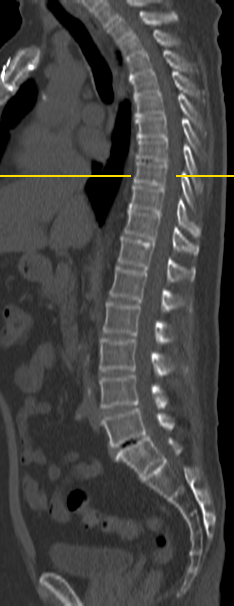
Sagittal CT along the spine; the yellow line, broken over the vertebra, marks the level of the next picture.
The line runs through the body of T9.
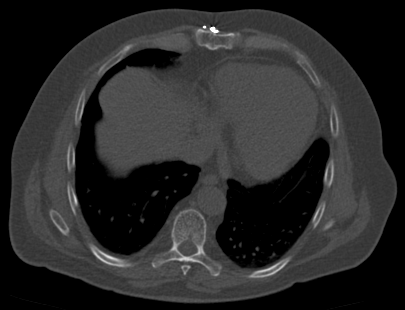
CT, axial slice, bone window.
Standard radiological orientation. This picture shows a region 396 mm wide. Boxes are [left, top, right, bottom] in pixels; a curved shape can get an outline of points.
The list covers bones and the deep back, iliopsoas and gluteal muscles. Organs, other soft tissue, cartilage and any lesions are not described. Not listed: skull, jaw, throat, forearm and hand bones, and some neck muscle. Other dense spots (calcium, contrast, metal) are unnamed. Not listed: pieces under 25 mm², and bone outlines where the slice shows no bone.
| Structure | Location |
|---|---|
| part of T8 | [181, 264, 189, 274] |
| T9 vertebra | outline 190,208 203,216 206,226 201,247 204,254 220,267 217,275 198,261 169,260 157,267 152,264 156,255 168,252 173,246 172,230 176,216 |
| left 5th rib | [299, 59, 320, 86] |
| left 6th rib | [330, 107, 337, 138] |
| left 7th rib | [324, 161, 332, 187] |
| left 8th rib | [312, 202, 325, 227] |
| left 9th rib | [247, 258, 289, 277] |
| right 5th rib | [98, 50, 124, 74] |
| right 6th rib | [75, 90, 84, 124] |
| right 7th rib | [67, 144, 74, 172] |
| right 8th rib | [67, 184, 77, 215] |
| right 9th rib | outline 90,244 105,255 124,259 132,266 116,266 115,264 105,263 96,257 |
| sternum | [196, 29, 233, 49] |
| left scapula | [324, 221, 332, 228] |
| right scapula | [50, 210, 68, 234] |
| left deep back muscles | [189, 267, 234, 287] |
| right deep back muscles | [136, 262, 178, 280] |